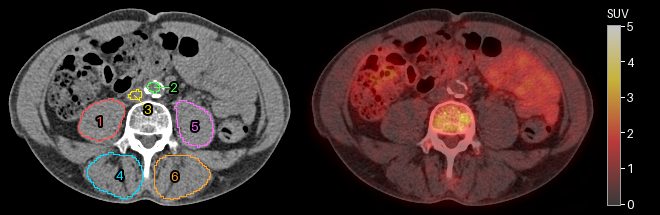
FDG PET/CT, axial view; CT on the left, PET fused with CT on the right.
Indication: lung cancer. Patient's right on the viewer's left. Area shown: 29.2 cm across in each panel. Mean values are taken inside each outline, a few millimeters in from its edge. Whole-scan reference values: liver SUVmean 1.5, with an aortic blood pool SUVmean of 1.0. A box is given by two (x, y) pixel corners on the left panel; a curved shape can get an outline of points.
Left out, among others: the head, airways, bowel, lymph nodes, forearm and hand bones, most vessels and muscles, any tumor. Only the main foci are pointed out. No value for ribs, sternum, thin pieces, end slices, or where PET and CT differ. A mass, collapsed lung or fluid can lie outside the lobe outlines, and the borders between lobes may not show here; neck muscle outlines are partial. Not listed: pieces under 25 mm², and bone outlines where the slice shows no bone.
The slice passes through the abdomen.
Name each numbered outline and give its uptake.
1: right psoas muscle, mean SUV 0.6
2: aorta
3: IVC
4: right paraspinal muscles, mean SUV 0.5
5: left psoas muscle, mean SUV 0.6
6: left paraspinal muscles, mean SUV 0.5
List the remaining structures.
Vertebra: (116, 102)-(176, 176); mean SUV 2.5